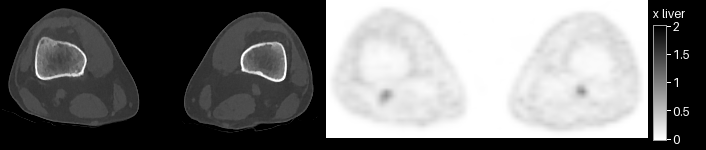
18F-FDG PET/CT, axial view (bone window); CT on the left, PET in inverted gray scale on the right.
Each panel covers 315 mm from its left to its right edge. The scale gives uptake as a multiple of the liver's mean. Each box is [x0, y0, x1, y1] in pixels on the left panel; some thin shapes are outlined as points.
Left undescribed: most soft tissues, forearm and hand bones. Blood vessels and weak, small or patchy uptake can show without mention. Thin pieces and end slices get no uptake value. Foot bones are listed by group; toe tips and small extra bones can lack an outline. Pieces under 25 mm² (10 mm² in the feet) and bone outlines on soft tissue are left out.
The slice passes through the thighs.
| Structure | Location | Uptake |
|---|---|---|
| left femur | [239, 40, 287, 81] | about 0.1 x liver |
| right femur | [33, 34, 88, 79] | about 0.1 x liver |